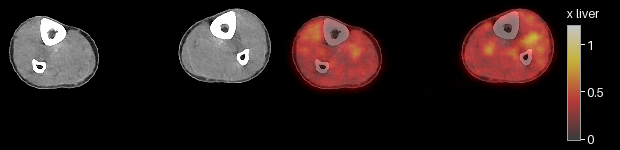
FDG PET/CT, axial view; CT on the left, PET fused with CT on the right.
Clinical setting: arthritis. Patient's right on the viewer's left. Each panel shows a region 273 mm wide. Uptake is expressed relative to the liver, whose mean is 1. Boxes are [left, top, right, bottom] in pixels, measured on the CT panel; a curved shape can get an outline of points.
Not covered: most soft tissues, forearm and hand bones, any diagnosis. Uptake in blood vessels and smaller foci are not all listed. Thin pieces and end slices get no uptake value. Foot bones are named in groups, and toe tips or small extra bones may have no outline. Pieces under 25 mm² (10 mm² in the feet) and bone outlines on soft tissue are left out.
The slice passes through the lower legs.
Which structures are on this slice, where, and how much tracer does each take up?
Left fibula at [237, 48, 248, 64]. Right fibula at [33, 59, 45, 72]. Left tibia, [211, 10, 236, 40], mean uptake 0.1 times the liver's. Right tibia, [40, 18, 65, 46], mean uptake 0.1 times the liver's.